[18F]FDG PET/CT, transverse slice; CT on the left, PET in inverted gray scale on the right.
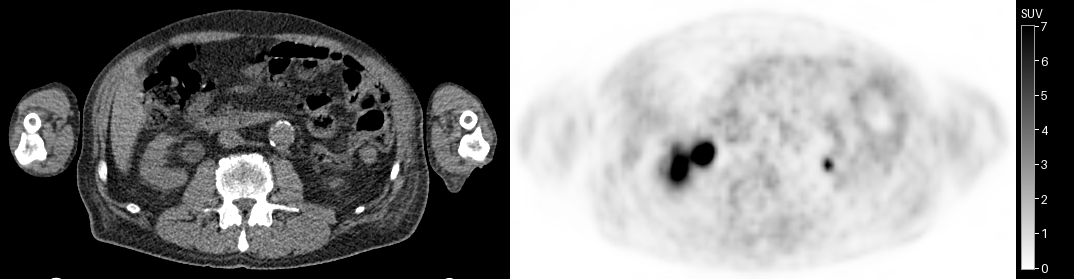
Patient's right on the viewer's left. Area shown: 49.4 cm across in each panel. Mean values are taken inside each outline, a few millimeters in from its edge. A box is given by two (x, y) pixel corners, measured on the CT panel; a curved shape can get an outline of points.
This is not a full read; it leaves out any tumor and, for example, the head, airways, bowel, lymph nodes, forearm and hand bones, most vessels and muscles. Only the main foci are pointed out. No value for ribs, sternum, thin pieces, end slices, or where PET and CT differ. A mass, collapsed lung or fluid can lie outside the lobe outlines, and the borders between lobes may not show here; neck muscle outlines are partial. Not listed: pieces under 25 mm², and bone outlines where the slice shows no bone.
Abdomen.
On this slice:
Left kidney: (330, 179)-(341, 187)
Right kidney: (140, 133)-(187, 189); SUVmean about 4.0
Liver: (111, 67)-(144, 170); SUVmean about 1.6
Aorta: (268, 121)-(293, 147); SUVmean about 1.7
Inferior vena cava: (219, 130)-(241, 147); SUVmean about 2.1
Left deep back muscles: (253, 213)-(326, 255); SUVmean about 1.4
Right deep back muscles: (160, 219)-(236, 252); SUVmean about 1.1
Left psoas: (273, 159)-(301, 201); SUVmean about 0.9
Right psoas: (183, 161)-(215, 207); SUVmean about 1.1
Vertebrae (parts of two levels): (203, 154)-(298, 227) and (230, 211)-(239, 224) and (250, 211)-(261, 224) and (239, 231)-(247, 249); SUVmean about 1.7
Right ribs: (99, 161)-(105, 180) and (126, 204)-(138, 212)
Left ribs: (391, 164)-(398, 178) and (356, 207)-(363, 212)
On PET there is increased uptake at (155, 140)-(205, 186), in or next to the right kidney (peak over SUV 7, where the scale ends).
Further areas of uptake in the abdomen or pelvis: (314, 159)-(322, 170); peak over SUV 7, where the scale ends.